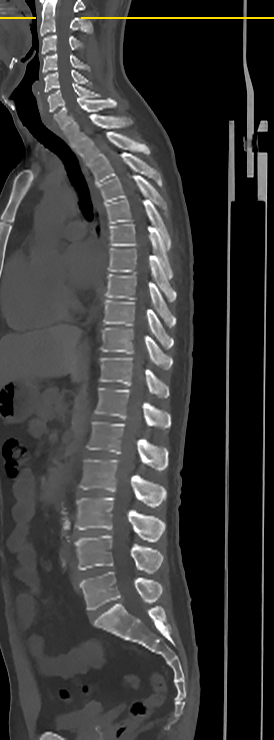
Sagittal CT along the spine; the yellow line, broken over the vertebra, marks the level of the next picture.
The line crosses the C2 vertebral body.
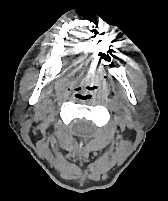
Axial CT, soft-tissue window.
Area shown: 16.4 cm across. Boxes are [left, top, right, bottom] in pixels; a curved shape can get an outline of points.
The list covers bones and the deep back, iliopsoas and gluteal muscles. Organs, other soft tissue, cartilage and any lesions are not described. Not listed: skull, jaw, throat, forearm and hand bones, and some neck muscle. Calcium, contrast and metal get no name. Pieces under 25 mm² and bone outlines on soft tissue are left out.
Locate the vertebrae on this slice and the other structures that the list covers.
C2 vertebra: [61, 101, 107, 151]